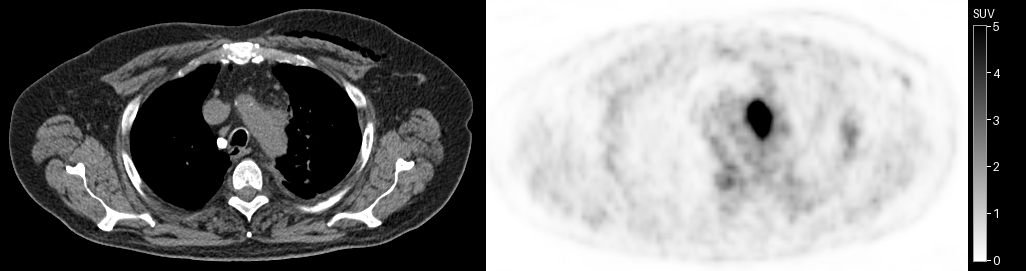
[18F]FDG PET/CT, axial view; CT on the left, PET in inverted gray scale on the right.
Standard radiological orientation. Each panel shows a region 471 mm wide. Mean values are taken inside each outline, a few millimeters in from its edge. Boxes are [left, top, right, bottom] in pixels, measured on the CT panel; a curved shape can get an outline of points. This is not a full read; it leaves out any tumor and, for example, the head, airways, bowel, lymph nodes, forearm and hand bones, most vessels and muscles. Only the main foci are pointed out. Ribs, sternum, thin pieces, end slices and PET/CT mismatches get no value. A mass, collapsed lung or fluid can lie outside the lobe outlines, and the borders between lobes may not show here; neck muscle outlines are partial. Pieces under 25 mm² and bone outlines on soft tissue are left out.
The slice passes through the chest.
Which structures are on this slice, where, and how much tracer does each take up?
On this slice:
Left upper lobe: [277, 65, 360, 197]; SUVmean 0.6
Right upper lobe: [130, 65, 230, 207]; SUVmean 0.4
Aorta: [238, 96, 285, 155]
Left deep back muscles: [254, 207, 288, 235]; SUVmean 0.6
Right deep back muscles: [206, 210, 243, 237]; SUVmean 0.6
Left scapula: outline 398,159 412,162 413,165 398,173 393,188 372,208 372,214 380,222 378,225 370,226 350,217 330,223 339,213 364,210 385,193 394,183; SUVmean 0.9
Right scapula: outline 79,163 84,167 88,189 108,207 134,215 146,213 153,224 139,217 128,217 118,219 110,229 101,228 98,224 105,215 103,205 90,194 79,175 66,170 68,166; SUVmean 1.0
Sternum: [225, 43, 261, 63]
Vertebra: [234, 161, 262, 189] and [229, 196, 268, 218]; SUVmean 2.0
Right ribs: [175, 70, 182, 75] and [123, 102, 137, 132] and [123, 154, 143, 195]
Left ribs: [300, 58, 313, 64] and [346, 85, 365, 106] and [360, 124, 371, 169] and [312, 193, 342, 210] and [301, 207, 310, 210]
A focus of increased uptake lies at the edge of the aorta, at [261, 98, 288, 139]; peak above SUV 5, the top of the scale.